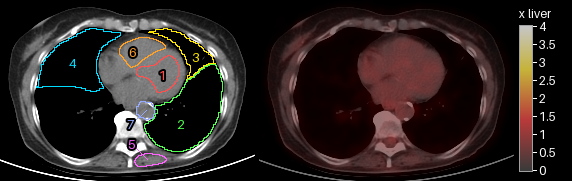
[18F]FDG PET/CT, transverse slice; CT on the left, PET fused with CT on the right.
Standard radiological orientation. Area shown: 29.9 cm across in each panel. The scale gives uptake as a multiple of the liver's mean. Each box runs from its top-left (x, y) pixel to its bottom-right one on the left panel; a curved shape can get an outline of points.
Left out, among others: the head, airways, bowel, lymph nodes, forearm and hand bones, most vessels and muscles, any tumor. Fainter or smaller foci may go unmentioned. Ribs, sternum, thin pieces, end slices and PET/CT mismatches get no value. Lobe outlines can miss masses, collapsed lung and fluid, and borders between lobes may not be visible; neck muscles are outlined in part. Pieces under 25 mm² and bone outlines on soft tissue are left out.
The slice passes through the chest.
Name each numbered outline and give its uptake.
1: left ventricle, mean uptake 0.6 times the liver's
2: left lower lobe, mean uptake 0.2 times the liver's
3: left upper lobe, mean uptake 0.1 times the liver's
4: right middle lobe, mean uptake 0.1 times the liver's
5: left deep back muscles, mean uptake 0.4 times the liver's
6: right ventricle, mean uptake 0.5 times the liver's
7: aorta, mean uptake 0.6 times the liver's
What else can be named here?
Right lower lobe: (35, 87) to (122, 158); mean uptake 0.2 times the liver's
Myocardium: outline (166, 48) (176, 50) (182, 56) (185, 78) (175, 94) (161, 98) (157, 93) (169, 90) (178, 79) (179, 64) (176, 58) (167, 54) (153, 64) (138, 65)
Left atrium: (114, 77) to (156, 101); mean uptake 0.6 times the liver's
Right atrium: (97, 51) to (129, 84); mean uptake 0.6 times the liver's
Right deep back muscles: (99, 154) to (125, 167)
Sternum: (120, 22) to (135, 31)
Vertebrae (parts of two levels): (116, 112) to (143, 137) and (116, 144) to (145, 156) and (128, 159) to (131, 166)
Right ribs: (58, 30) to (74, 41) and (39, 52) to (46, 63) and (30, 75) to (37, 91) and (33, 105) to (39, 127) and (59, 153) to (88, 164)
Left ribs: (188, 34) to (201, 43) and (208, 48) to (217, 56) and (220, 66) to (226, 80) and (221, 96) to (226, 116) and (144, 135) to (152, 146) and (179, 139) to (208, 158)